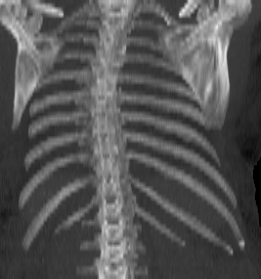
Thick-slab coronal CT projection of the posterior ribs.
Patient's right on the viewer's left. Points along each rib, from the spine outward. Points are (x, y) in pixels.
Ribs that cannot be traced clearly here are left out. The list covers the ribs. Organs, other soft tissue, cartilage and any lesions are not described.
Right 1st rib: (91, 5)
Right 3rd rib: (86, 24)
Left 3rd rib: (144, 24) (163, 30)
Right 4th rib: (83, 37)
Left 4th rib: (141, 41) (160, 46)
Right 5th rib: (79, 55) (58, 58)
Left 5th rib: (137, 57) (157, 62) (175, 72)
Right 6th rib: (76, 75) (55, 78) (33, 92)
Left 6th rib: (134, 78) (154, 82) (175, 87)
Right 7th rib: (74, 97) (53, 99) (33, 108)
Left 7th rib: (133, 97) (153, 101) (174, 105)
Right 8th rib: (75, 118) (55, 119) (34, 128)
Left 8th rib: (133, 118) (155, 122) (176, 127)
Right 9th rib: (77, 137) (56, 142) (37, 151)
Left 9th rib: (134, 136) (157, 144) (178, 151)
Right 10th rib: (79, 157) (59, 163) (40, 176)
Left 10th rib: (137, 156) (160, 166) (182, 177)
Right 11th rib: (82, 182) (63, 193) (44, 213)
Left 11th rib: (141, 186) (164, 203) (186, 217)
Right 12th rib: (85, 210) (66, 224)
Left 12th rib: (144, 214) (166, 231)